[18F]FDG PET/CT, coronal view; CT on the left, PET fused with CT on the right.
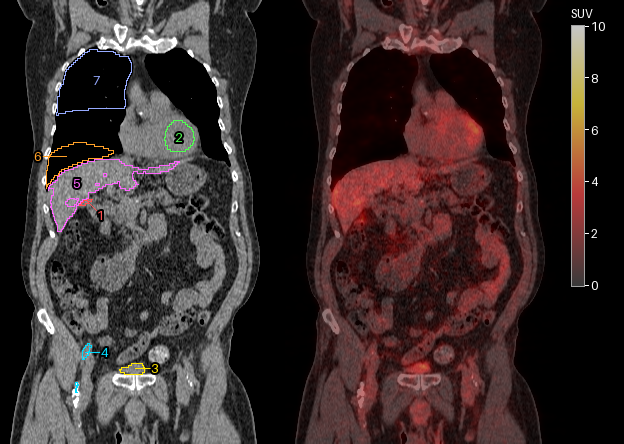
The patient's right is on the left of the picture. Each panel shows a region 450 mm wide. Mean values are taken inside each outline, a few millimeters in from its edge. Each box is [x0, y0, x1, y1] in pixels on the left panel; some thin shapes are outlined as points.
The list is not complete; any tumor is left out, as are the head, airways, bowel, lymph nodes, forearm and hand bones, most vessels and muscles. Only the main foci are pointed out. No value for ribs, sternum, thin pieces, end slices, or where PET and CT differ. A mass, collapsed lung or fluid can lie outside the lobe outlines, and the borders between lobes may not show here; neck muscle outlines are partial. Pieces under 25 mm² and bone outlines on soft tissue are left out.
The plane lies in the middle of the trunk.
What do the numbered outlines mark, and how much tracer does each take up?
1: gallbladder
2: left ventricle, SUVmean 2.7
3: urinary bladder, peak SUV 4.7 in this picture
4: right iliac or femoral artery
5: liver, SUVmean 2.6
6: right lower lobe, SUVmean 0.5
7: right upper lobe, SUVmean 0.4
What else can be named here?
Left lower lobe: [226, 159, 229, 164]
Right middle lobe: [51, 109, 124, 151]; SUVmean 0.5
Left upper lobe: [145, 51, 227, 160]; SUVmean 0.4
Pancreas: [132, 189, 175, 205] and [113, 200, 132, 224]; SUVmean 1.7
Stomach: [166, 161, 205, 196]; SUVmean 1.2
Myocardium: [155, 112, 199, 156]; SUVmean 2.4
Right atrium: [117, 107, 144, 156]; SUVmean 1.5
Right ventricle: outline 151,103 169,107 170,111 155,122 154,145 156,156 145,156 142,154 145,144 140,126 144,122 154,122 156,119; SUVmean 2.1
Aorta: [130, 84, 150, 117]; SUVmean 1.4
Left external iliac or femoral artery: [183, 356, 196, 385]
Left femoral vein: [177, 369, 185, 392]; SUVmean 1.9
Right external iliac or femoral vein: [81, 352, 93, 391]; SUVmean 1.7
Inferior vena cava: [120, 155, 131, 164]
Portal and splenic vein: outline 119,193 125,195 129,199 138,200 139,202 152,200 152,205 141,205 138,208 138,211 133,211 132,204 120,199 and [106, 185, 114, 194]; SUVmean 1.7
Pulmonary artery: [150, 92, 168, 106]; SUVmean 1.7
Left iliopsoas: [202, 341, 216, 364]
Right iliopsoas: [54, 326, 81, 389]; SUVmean 0.9
Left pubic bone: [136, 373, 154, 389]; SUVmean 1.3
Right pubic bone: [113, 373, 133, 389]; SUVmean 1.4
Right ilium: [38, 309, 53, 332]; SUVmean 0.9
Left clavicle: [150, 30, 152, 33]
Right clavicle: [114, 24, 126, 44]; SUVmean 1.6
Sternum: [125, 36, 155, 51]
Right ribs: [78, 49, 84, 55] and [62, 62, 68, 70] and [56, 82, 60, 91] and [53, 103, 56, 113] and [51, 126, 55, 136] and [45, 148, 50, 158] and [42, 176, 45, 184] and [43, 204, 47, 213] and [50, 232, 54, 237]
Left ribs: [167, 39, 174, 48] and [188, 51, 192, 57] and [203, 64, 209, 70] and [212, 79, 217, 85] and [216, 97, 221, 108] and [218, 120, 223, 130] and [224, 142, 231, 153] and [232, 170, 236, 181] and [232, 200, 236, 211]
Increased uptake in or close to the urinary bladder lies at [134, 363, 141, 368]; peak SUV 4.6 in this picture.
Further areas of uptake in the abdomen or pelvis: [68, 200, 75, 203]; peak SUV 4.3 in this picture.